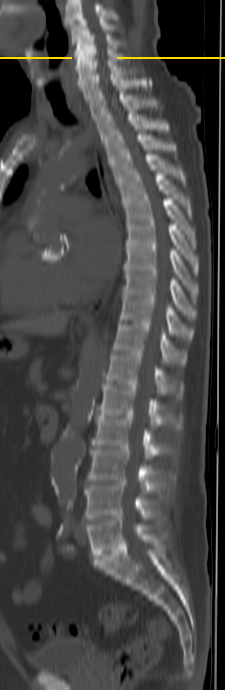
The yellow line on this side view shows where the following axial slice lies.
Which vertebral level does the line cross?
Level: C5.
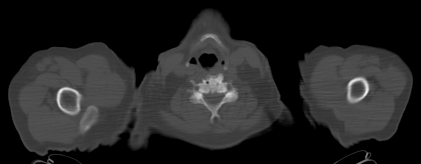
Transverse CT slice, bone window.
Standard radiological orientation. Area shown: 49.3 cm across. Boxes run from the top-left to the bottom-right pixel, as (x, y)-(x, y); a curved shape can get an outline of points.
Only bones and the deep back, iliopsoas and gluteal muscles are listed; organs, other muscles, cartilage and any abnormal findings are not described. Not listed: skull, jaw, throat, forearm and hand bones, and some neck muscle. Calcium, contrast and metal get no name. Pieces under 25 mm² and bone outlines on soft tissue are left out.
On this slice:
C5 vertebra: outline (209, 76) (227, 83) (231, 81) (237, 95) (235, 100) (221, 104) (216, 111) (219, 116) (214, 116) (212, 122) (212, 112) (204, 104) (192, 102) (192, 93) (187, 91) (194, 86) (191, 80) (198, 84)
Left humerus: (347, 76)-(369, 103)
Right humerus: (56, 86)-(81, 115)
Right scapula: (81, 106)-(95, 129)
Left deep back muscles (part): (225, 110)-(233, 119)